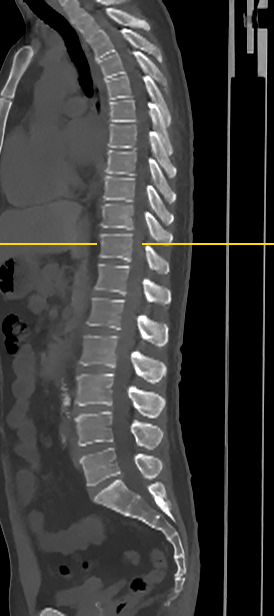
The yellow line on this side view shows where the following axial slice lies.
The slice is at T11.
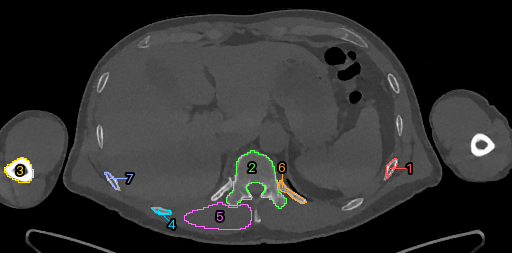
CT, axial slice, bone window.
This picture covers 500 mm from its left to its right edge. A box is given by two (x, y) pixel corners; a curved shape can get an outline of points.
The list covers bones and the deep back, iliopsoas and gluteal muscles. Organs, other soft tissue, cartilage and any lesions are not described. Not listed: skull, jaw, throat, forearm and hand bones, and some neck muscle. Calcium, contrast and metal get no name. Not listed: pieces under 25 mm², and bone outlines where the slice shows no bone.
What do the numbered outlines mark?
1: left rib 9
2: T11
3: right humerus
4: right rib 10
5: right paraspinal muscles
6: left rib 11
7: right rib 9
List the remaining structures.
Part of T10: (255, 213)-(260, 222)
Left rib 6: (341, 28)-(367, 46)
Left rib 7: (388, 73)-(399, 92)
Left rib 8: (397, 115)-(402, 135)
Left rib 10: (341, 198)-(362, 209)
Right rib 6: (138, 36)-(150, 47)
Right rib 7: (97, 72)-(108, 92)
Right rib 8: (97, 124)-(102, 147)
Right rib 11: (210, 178)-(232, 201)
Left humerus: (471, 134)-(495, 157)
Left paraspinal muscles: (261, 204)-(334, 229)